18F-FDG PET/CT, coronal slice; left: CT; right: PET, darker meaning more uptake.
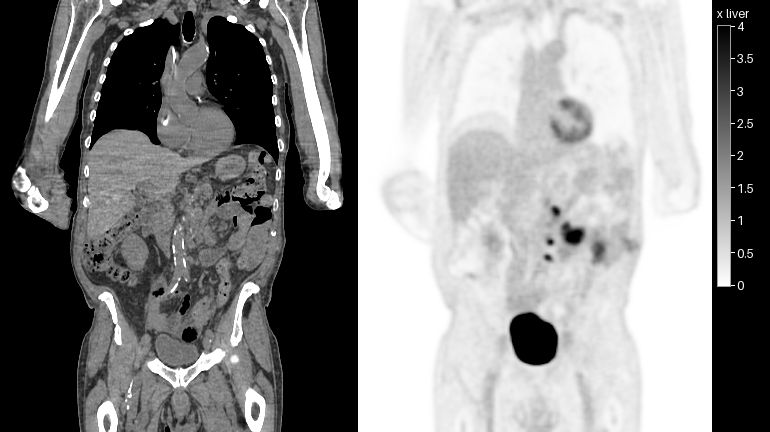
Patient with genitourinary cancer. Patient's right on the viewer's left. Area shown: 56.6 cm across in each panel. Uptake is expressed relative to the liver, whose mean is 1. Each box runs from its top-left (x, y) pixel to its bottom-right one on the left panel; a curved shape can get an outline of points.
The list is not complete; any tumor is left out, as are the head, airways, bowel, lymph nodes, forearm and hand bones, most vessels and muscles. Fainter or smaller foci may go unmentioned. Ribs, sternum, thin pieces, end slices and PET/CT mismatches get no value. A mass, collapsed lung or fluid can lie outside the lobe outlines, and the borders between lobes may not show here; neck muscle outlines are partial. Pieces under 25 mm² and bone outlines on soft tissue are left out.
The plane lies in the middle of the trunk.
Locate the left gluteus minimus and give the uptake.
Outline (251, 308) (250, 339) (256, 346) (256, 353) (252, 348) (252, 344) (245, 336) (243, 328) (243, 319) (249, 317); about 0.4 x liver.
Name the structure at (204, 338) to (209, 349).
Left external iliac or femoral vein.
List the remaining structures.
Left scapula: (259, 0) to (267, 8)
Right scapula: (109, 0) to (121, 5)
Right external iliac or femoral artery: (141, 334) to (149, 343)
Bladder: (156, 334) to (197, 365); peak above the display maximum of 4 x liver
Stomach with its contents: (215, 155) to (244, 179); about 0.8 x liver
Left gluteus medius: (251, 300) to (267, 349); about 0.3 x liver
Portal or splenic vein: (140, 182) to (160, 197) and (199, 183) to (203, 186)
Lower lobe of the left lung: (235, 116) to (278, 163); about 0.2 x liver
Left iliopsoas muscle: (214, 294) to (238, 348) and (233, 365) to (250, 399); about 0.4 x liver
Middle lobe of the right lung: (95, 94) to (160, 135); about 0.2 x liver
Left ventricle: (190, 110) to (228, 147); about 1.5 x liver
Left external iliac or femoral artery: (205, 329) to (214, 342)
Right humerus: outline (71, 0) (102, 0) (102, 9) (90, 23) (74, 59) (60, 99) (48, 121) (45, 121) (56, 64) (67, 39) (71, 22) and (15, 167) to (30, 191); about 0.4 x liver
Right kidney: (121, 236) to (147, 271)
Right common iliac artery: (168, 272) to (179, 290)
Right ventricle: (185, 139) to (194, 147)
Left acetabulum and pubis: outline (216, 349) (220, 349) (224, 353) (220, 361) (199, 371) (185, 387) (180, 386) (180, 369) (192, 366) (198, 361) (201, 354) (211, 353); about 0.6 x liver
Right femur: (97, 400) to (117, 431); about 0.3 x liver
Lower lobe of the right lung: outline (98, 123) (120, 123) (138, 127) (155, 136) (158, 144) (151, 143) (144, 132) (136, 129) (135, 131) (111, 129) (97, 138) (90, 148) (92, 132)
Right pubis: (148, 359) to (179, 387); about 0.6 x liver
Liver: (87, 132) to (208, 239); mean uptake on this slice 1.0 times the whole liver's mean
Right iliopsoas muscle: (118, 313) to (140, 361) and (112, 366) to (130, 391); about 0.5 x liver
Right gluteus medius: (89, 334) to (96, 356)
Left common iliac artery: (183, 269) to (189, 280)
Pulmonary artery: (185, 73) to (200, 93); about 0.9 x liver
Right ribs: (139, 19) to (153, 25) and (125, 29) to (132, 34) and (110, 42) to (116, 50) and (103, 57) to (109, 65) and (100, 75) to (105, 82) and (94, 92) to (99, 100) and (91, 110) to (96, 121) and (86, 136) to (90, 147) and (84, 165) to (88, 176) and (83, 198) to (88, 205)
Aorta: (166, 47) to (206, 121) and (173, 226) to (185, 271); about 0.9 x liver
Right atrium: (156, 101) to (189, 147); about 0.8 x liver
Upper lobe of the left lung: (206, 18) to (273, 135); about 0.2 x liver
Right iliac bone: outline (103, 291) (108, 291) (113, 300) (116, 323) (120, 328) (120, 345) (114, 339) (116, 324) (113, 321) (109, 306) (99, 298); about 0.4 x liver
Left ribs: (227, 16) to (236, 22) and (245, 25) to (254, 31) and (259, 38) to (265, 46) and (266, 56) to (271, 63) and (272, 75) to (275, 82) and (272, 95) to (276, 104) and (275, 116) to (279, 126) and (277, 139) to (283, 150) and (276, 168) to (280, 179) and (274, 199) to (277, 210)
Right external iliac or femoral vein: (142, 341) to (149, 355)
Pancreas: (154, 199) to (173, 232) and (197, 186) to (211, 200); about 0.7 x liver
Left femur: (245, 388) to (264, 431) and (230, 354) to (238, 364); about 0.2 x liver
Upper lobe of the right lung: (101, 21) to (177, 97); about 0.2 x liver
Right gluteus minimus: (103, 308) to (110, 343)
Left clavicle: (239, 0) to (249, 3)
Left iliac bone: outline (245, 283) (255, 284) (258, 290) (252, 292) (244, 300) (241, 312) (241, 339) (238, 340) (236, 345) (233, 345) (230, 342) (230, 338) (233, 334) (234, 319) (239, 307) (239, 294); about 0.5 x liver
Spleen: (263, 196) to (271, 205)
Left humerus: outline (274, 0) (307, 0) (307, 8) (303, 19) (304, 31) (330, 155) (330, 166) (325, 182) (330, 194) (326, 200) (321, 200) (316, 192) (320, 169) (319, 149) (306, 102) (298, 59) (289, 36) (286, 19) (275, 5); about 0.3 x liver
Heart muscle: outline (207, 104) (216, 104) (223, 108) (232, 117) (235, 124) (232, 143) (225, 150) (216, 151) (215, 153) (198, 150) (192, 143) (191, 127) (195, 130) (200, 143) (209, 148) (216, 148) (225, 144) (229, 137) (227, 120) (220, 113) (215, 110) (200, 109); about 1.4 x liver
Increased uptake in or close to the bladder lies at (151, 312) to (199, 365); peak above the display maximum of 4 x liver. The bladder's uptake reaches beyond its CT outline.
There is also increased uptake at (203, 223) to (226, 245), (235, 242) to (246, 260), (189, 237) to (195, 245) and (186, 255) to (193, 260) (highest among them: peak above the display maximum of 4 x liver), outside the named organs. Uptake is also increased at (193, 206) to (202, 216) (peak above the display maximum of 4 x liver).